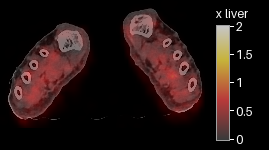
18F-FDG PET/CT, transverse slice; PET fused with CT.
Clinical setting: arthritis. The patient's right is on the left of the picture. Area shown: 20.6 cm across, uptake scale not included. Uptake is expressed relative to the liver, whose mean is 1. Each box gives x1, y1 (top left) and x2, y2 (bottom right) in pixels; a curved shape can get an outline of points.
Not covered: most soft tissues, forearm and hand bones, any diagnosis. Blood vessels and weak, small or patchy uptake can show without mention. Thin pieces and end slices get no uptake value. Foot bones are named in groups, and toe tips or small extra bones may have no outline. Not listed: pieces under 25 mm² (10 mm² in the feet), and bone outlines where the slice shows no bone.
The slice passes through the ankles or feet.
| Structure | Location | Uptake |
|---|---|---|
| left metatarsals | x1=130 y1=14 x2=153 y2=36 and x1=173 y1=50 x2=189 y2=75 and x1=188 y1=77 x2=196 y2=90 and x1=164 y1=37 x2=170 y2=46 | about 0.2 x liver |
| right metatarsals | x1=58 y1=30 x2=81 y2=52 and x1=21 y1=59 x2=38 y2=83 and x1=15 y1=85 x2=21 y2=98 and x1=39 y1=48 x2=47 y2=56 | about 0.1 x liver |